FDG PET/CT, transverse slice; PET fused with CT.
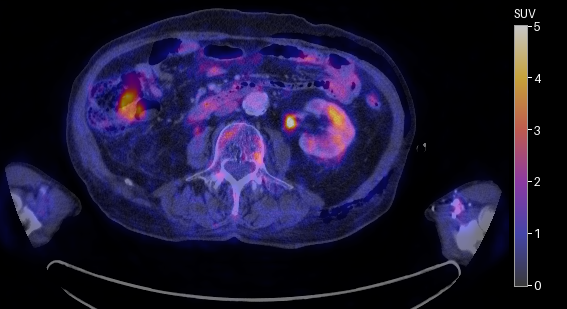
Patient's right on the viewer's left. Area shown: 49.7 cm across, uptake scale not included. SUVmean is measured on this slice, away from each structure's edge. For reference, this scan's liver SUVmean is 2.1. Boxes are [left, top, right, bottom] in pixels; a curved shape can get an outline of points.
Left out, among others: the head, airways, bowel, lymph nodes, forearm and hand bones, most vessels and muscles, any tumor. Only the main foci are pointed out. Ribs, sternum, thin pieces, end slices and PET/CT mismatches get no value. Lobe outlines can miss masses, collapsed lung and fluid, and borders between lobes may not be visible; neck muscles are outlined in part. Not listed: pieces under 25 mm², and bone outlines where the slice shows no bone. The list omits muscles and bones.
Abdominal level.
[{"structure": "left kidney", "location": "[298, 98, 354, 157]", "uptake": "mean SUV 2.3, similar to the liver"}, {"structure": "aorta", "location": "[243, 90, 268, 114]", "uptake": "mean SUV 1.4, below the liver"}, {"structure": "IVC", "location": "[215, 101, 236, 116]"}]
Increased uptake in or close to the left kidney lies at [286, 116, 294, 127]; peak above the display maximum of SUV 5.